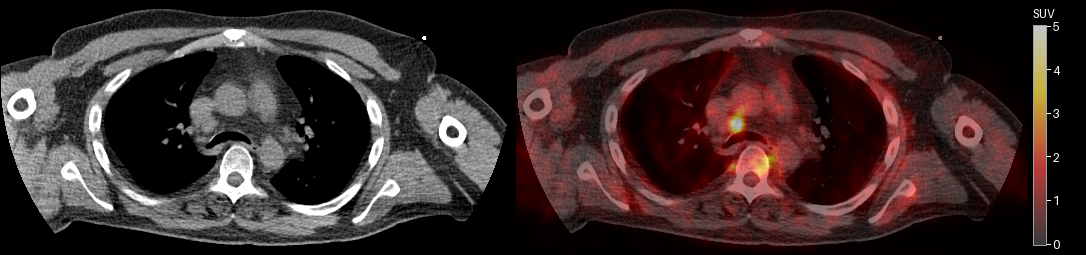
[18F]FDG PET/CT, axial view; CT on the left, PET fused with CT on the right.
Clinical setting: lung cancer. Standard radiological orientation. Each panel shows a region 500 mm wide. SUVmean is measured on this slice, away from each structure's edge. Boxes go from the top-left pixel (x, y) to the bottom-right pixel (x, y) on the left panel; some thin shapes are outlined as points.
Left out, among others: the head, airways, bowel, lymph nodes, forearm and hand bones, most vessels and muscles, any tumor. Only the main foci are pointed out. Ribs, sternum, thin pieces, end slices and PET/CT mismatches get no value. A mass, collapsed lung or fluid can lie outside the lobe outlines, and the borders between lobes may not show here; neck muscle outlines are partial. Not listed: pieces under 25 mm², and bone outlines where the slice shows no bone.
Chest.
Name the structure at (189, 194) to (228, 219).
Right paraspinal muscles, mean SUV 0.7.
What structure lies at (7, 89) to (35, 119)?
Right humerus, mean SUV 0.6.
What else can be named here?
Right scapula: outline (70, 162) (76, 167) (92, 194) (100, 201) (110, 205) (111, 208) (105, 208) (98, 203) (77, 179) (69, 180) (63, 177) (62, 170); mean SUV 0.7
Pulmonary artery: (251, 81) to (274, 119)
Upper lobe of the right lung: (106, 54) to (214, 182); mean SUV 0.5
Upper lobe of the left lung: (277, 57) to (368, 160); mean SUV 0.3
Right ribs: (106, 71) to (128, 91) and (89, 106) to (100, 131) and (94, 143) to (110, 173) and (135, 195) to (154, 204)
Lower lobe of the right lung: (114, 146) to (188, 193); mean SUV 0.4
Left humerus: (439, 116) to (466, 147); mean SUV 0.9
Aorta: (217, 83) to (247, 116) and (258, 137) to (283, 168); mean SUV 1.3
Vertebra: (208, 146) to (267, 200); mean SUV 1.7
Sternum: (222, 29) to (247, 45)
Left scapula: outline (389, 180) (394, 181) (397, 185) (397, 193) (393, 196) (382, 195) (378, 197) (365, 216) (357, 222) (354, 221) (364, 212); mean SUV 1.0
Left paraspinal muscles: (238, 197) to (276, 222); mean SUV 0.6
Lower lobe of the left lung: (271, 158) to (359, 204); mean SUV 0.4
Left ribs: (328, 60) to (350, 82) and (368, 100) to (380, 125) and (369, 140) to (382, 168) and outline (355, 186) (357, 190) (350, 199) (327, 213) (306, 213) (286, 204) (323, 205)
Focal uptake in the chest, near the midline, next to the aorta, at (213, 114) to (228, 132): peak above the display maximum of SUV 5. Focal uptake in the chest, left of the midline, next to the spine and the aorta, at (251, 155) to (257, 166): SUV up to 3.4 here. Uptake next to a vertebra can come from degenerative change or muscle, though infection, inflammation or a tumor can look alike.